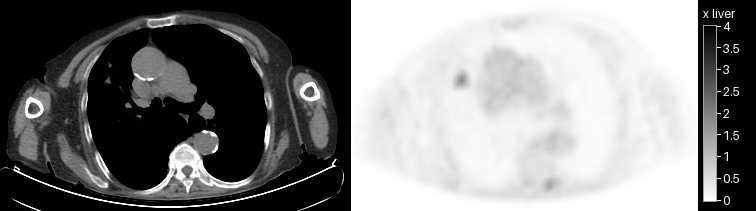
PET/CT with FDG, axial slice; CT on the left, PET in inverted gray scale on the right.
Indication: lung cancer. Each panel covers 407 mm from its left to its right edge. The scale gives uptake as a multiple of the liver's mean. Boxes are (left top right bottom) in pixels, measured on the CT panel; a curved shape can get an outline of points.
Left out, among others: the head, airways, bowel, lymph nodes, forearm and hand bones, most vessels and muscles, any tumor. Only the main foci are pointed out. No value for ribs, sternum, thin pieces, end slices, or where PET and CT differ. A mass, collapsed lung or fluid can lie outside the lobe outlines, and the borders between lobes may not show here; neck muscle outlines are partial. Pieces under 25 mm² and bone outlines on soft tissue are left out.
The slice passes through the chest.
On this slice:
- Left lower lobe: (188 87 265 180); mean uptake 0.1 times the liver's
- Right lower lobe: (105 108 191 188); mean uptake 0.2 times the liver's
- Left upper lobe: (152 25 260 105); mean uptake 0.1 times the liver's
- Right upper lobe: (87 29 154 160); mean uptake 0.2 times the liver's
- Aorta: (132 47 165 77) and (192 131 219 155); mean uptake 0.8 times the liver's
- Pulmonary artery: (156 63 191 99) and (205 108 213 115); mean uptake 0.7 times the liver's
- Left deep back muscles: (192 182 214 194)
- Right deep back muscles: (165 182 184 194)
- Left humerus: (300 82 319 100); mean uptake 0.4 times the liver's
- Right humerus: (25 97 42 117); mean uptake 0.5 times the liver's
- Right scapula: (89 173 106 187)
- Sternum: (147 17 173 27)
- Vertebrae (parts of two levels): (171 144 197 166) and (191 162 211 185) and (175 166 184 178) and (182 180 191 191)
- Right ribs: (85 61 94 77) and (82 94 87 110) and (85 125 91 142) and (96 153 110 180) and outline 170,163 174,167 174,173 169,181 160,189 143,194 143,191 157,186 165,179 170,170
- Left ribs: (223 30 246 45) and (252 61 262 77) and (265 94 270 110) and (264 126 269 149) and outline 200,162 205,171 216,180 225,183 237,183 246,179 249,180 247,183 236,187 219,186 214,184 200,171 198,166
Focal uptake in the right lung field, at (107 76 113 84): peak uptake 1.7 times the liver's mean.